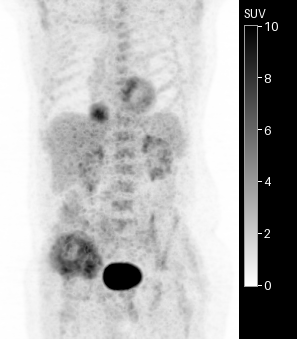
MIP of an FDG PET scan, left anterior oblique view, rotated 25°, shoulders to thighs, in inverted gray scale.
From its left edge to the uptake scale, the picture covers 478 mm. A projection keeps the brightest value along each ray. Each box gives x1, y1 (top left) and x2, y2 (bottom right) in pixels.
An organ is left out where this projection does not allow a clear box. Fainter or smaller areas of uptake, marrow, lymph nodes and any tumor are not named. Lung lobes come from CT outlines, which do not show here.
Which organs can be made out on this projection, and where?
The heart is at x1=87 y1=67 x2=159 y2=119, SUV up to 7.1 here. Liver, x1=43 y1=111 x2=126 y2=198, around SUV 2.9 as projected. Spleen x1=142 y1=110 x2=187 y2=159: around SUV 2.5 as projected. The left kidney is at x1=132 y1=125 x2=179 y2=185, SUV up to 7.0 here. Right kidney x1=71 y1=135 x2=112 y2=201: SUV up to 6.4 here. Bladder, x1=100 y1=260 x2=144 y2=297, peak above the display maximum of SUV 10.
There is a focus of increased uptake in the lower chest or upper abdomen, right of the midline (SUV up to 8.9 here), at x1=88 y1=102 x2=110 y2=125. A focus of increased uptake lies in the lower neck, left of the midline, at x1=117 y1=2 x2=125 y2=11; SUV up to 4.3 here.
There is also increased uptake at x1=50 y1=230 x2=103 y2=281 on this projection (SUV up to 9.3 here).